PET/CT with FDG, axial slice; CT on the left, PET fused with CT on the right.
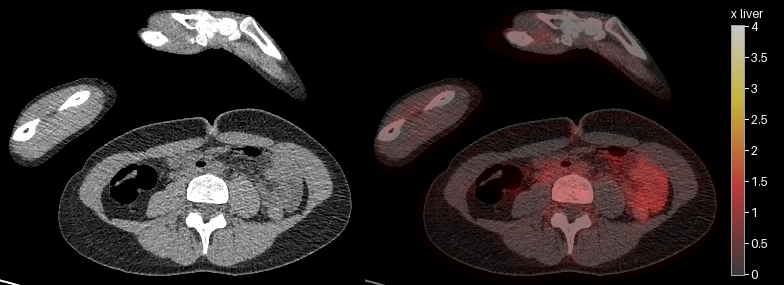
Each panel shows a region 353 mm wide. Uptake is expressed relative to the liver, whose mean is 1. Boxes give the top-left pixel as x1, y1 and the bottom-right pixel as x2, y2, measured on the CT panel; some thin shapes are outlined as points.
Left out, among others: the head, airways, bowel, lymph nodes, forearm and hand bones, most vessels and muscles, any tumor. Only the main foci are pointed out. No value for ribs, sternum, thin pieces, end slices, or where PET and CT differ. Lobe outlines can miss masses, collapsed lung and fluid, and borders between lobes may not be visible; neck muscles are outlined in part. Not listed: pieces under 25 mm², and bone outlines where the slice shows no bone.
Abdomen.
Anatomy and uptake:
- Aorta: x1=209 y1=161 x2=222 y2=172
- Left deep back muscles: x1=212 y1=223 x2=269 y2=264; mean uptake 0.2 times the liver's
- Right deep back muscles: x1=141 y1=220 x2=200 y2=261; mean uptake 0.2 times the liver's
- Left psoas: x1=230 y1=177 x2=257 y2=215; mean uptake 0.2 times the liver's
- Right psoas: x1=147 y1=179 x2=186 y2=215; mean uptake 0.2 times the liver's
- Vertebra: x1=187 y1=174 x2=227 y2=202 and outline 192,213 197,214 204,225 209,225 208,222 215,217 221,216 224,219 224,224 220,227 215,221 209,225 215,228 207,236 204,253 201,234 194,225 187,224 187,217; mean uptake 0.9 times the liver's